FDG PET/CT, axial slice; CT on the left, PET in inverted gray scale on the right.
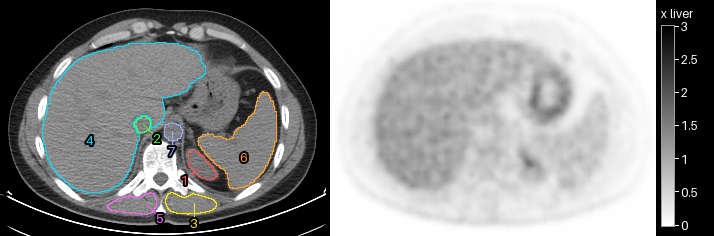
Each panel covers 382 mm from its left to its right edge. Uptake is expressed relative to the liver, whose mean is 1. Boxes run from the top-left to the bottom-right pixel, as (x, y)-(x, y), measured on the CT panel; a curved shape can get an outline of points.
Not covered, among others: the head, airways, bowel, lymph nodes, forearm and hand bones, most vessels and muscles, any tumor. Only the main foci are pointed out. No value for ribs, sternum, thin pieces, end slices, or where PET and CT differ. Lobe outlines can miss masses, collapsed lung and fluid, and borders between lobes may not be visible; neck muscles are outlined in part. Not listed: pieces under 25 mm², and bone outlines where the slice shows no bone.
The slice passes through the abdomen.
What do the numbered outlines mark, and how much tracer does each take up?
1: left kidney, mean uptake 1.2 times the liver's
2: inferior vena cava
3: left deep back muscles, mean uptake 0.3 times the liver's
4: liver, here 1.0 times the whole liver's mean
5: right deep back muscles, mean uptake 0.3 times the liver's
6: spleen, mean uptake 0.6 times the liver's
7: aorta, mean uptake 0.7 times the liver's
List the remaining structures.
Left adrenal gland: (188, 129)-(192, 138)
Stomach: (179, 70)-(240, 130); mean uptake 1.1 times the liver's
Vertebrae (parts of two levels): (133, 141)-(186, 195) and (157, 206)-(164, 212); mean uptake 0.7 times the liver's
Right ribs: (54, 58)-(70, 76) and (39, 96)-(46, 117) and (36, 138)-(42, 155) and (117, 171)-(143, 195) and (56, 180)-(80, 200)
Left ribs: (265, 69)-(279, 87) and (282, 106)-(288, 127) and (274, 144)-(283, 166) and outline (179, 170) (204, 191) (196, 191) (185, 185) (178, 177) and (236, 183)-(260, 199)